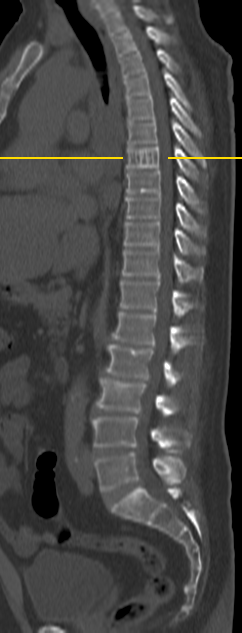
The yellow line on this side view shows where the following axial slice lies.
The slice is at T7.
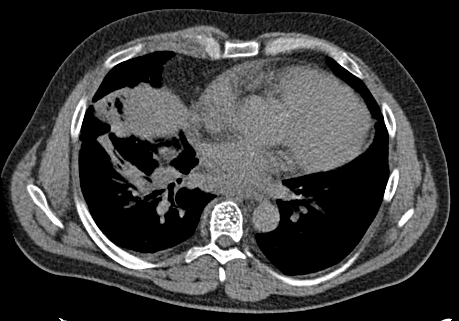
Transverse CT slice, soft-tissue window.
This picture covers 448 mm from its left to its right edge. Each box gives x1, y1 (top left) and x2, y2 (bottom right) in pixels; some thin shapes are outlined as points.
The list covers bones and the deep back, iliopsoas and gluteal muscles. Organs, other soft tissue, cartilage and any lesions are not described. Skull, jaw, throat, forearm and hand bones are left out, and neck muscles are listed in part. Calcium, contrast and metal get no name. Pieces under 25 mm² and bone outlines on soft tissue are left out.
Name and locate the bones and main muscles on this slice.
| Structure | Location |
|---|---|
| part of T6 | x1=220 y1=268 x2=223 y2=279 |
| T7 vertebra | x1=186 y1=201 x2=245 y2=262 |
| left 5th rib | x1=338 y1=54 x2=362 y2=77 |
| left 6th rib | x1=383 y1=104 x2=394 y2=136 |
| left 7th rib | x1=385 y1=171 x2=397 y2=200 |
| left 8th rib | x1=284 y1=278 x2=323 y2=284 |
| right 5th rib | x1=106 y1=49 x2=131 y2=66 |
| right 6th rib | x1=71 y1=101 x2=85 y2=136 |
| right 7th rib | outline 78,203 112,245 132,257 157,265 132,268 109,256 84,225 |
| sternum | x1=224 y1=42 x2=258 y2=56 |
| left scapula | x1=399 y1=210 x2=412 y2=225 |
| right scapula | outline 29,185 40,190 48,208 60,225 53,222 34,201 28,190 |
| left deep back muscles | x1=228 y1=261 x2=271 y2=293 |
| right deep back muscles | x1=169 y1=257 x2=216 y2=285 |